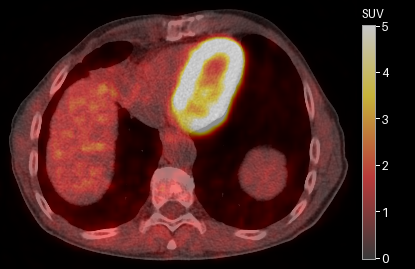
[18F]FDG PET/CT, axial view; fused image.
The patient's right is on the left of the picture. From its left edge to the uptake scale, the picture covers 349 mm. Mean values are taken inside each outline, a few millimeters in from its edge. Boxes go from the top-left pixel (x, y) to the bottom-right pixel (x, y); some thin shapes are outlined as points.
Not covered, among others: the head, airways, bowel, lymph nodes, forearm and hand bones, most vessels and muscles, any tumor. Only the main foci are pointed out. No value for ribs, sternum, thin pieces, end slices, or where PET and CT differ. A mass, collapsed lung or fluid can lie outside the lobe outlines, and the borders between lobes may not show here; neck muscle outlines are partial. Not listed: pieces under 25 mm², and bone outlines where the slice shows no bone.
Lower chest and upper abdomen.
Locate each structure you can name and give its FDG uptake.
| Structure | Location | Uptake |
|---|---|---|
| liver | (46, 80) to (116, 202) | SUVmean about 1.7 |
| left lower lobe | (191, 97) to (310, 228) | SUVmean about 0.5 |
| right lower lobe | outline (66, 78) (70, 84) (62, 89) (47, 123) (44, 170) (56, 194) (71, 205) (92, 205) (110, 187) (116, 162) (120, 109) (124, 109) (131, 120) (158, 132) (161, 151) (150, 175) (147, 196) (130, 219) (115, 227) (85, 230) (71, 224) (50, 207) (40, 187) (39, 137) (43, 115) | SUVmean about 0.6 |
| right middle lobe | (66, 43) to (130, 82) | SUVmean about 0.4 |
| left upper lobe | (227, 35) to (303, 113) | SUVmean about 0.4 |
| spleen | (245, 152) to (281, 193) | - |
| myocardium | outline (219, 38) (230, 38) (241, 46) (244, 52) (241, 80) (222, 117) (206, 127) (188, 127) (174, 116) (171, 94) (197, 55) | over SUV 5, where the scale ends |
| right atrium | (120, 77) to (167, 122) | SUVmean about 1.1 |
| left ventricle | (180, 46) to (238, 117) | SUVmean about 3.4 |
| right ventricle | (140, 41) to (212, 97) | SUVmean about 1.5 |
| aorta | (163, 135) to (196, 167) | SUVmean about 0.8 |
| inferior vena cava | (147, 118) to (161, 127) | - |
| left deep back muscles | (177, 228) to (232, 251) | SUVmean about 1.0 |
| right deep back muscles | (117, 228) to (167, 248) | SUVmean about 1.2 |
| sternum | (169, 18) to (195, 39) | - |
| vertebrae (parts of two levels) | (139, 168) to (206, 233) and (168, 240) to (175, 248) | SUVmean about 1.5 |
| right ribs | (51, 70) to (65, 94) and (31, 115) to (41, 138) and (30, 152) to (38, 176) and (37, 194) to (51, 216) and (83, 229) to (116, 237) | - |
| left ribs | (305, 85) to (313, 117) and (310, 140) to (318, 164) and (305, 171) to (315, 192) and (288, 201) to (304, 222) and (234, 231) to (264, 239) | - |